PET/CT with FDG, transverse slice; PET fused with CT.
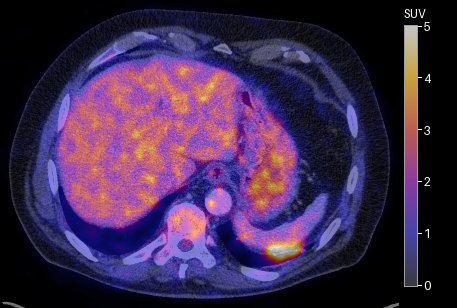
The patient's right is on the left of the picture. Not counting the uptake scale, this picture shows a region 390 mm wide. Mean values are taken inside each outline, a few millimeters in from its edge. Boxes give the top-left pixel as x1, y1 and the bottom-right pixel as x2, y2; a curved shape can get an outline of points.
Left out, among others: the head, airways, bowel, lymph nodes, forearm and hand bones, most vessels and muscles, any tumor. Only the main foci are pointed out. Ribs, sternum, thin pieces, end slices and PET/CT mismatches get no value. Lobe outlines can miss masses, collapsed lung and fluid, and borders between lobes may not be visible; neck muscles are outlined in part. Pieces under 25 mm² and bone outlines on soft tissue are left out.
Level of the lung bases and upper abdomen.
[{"structure": "liver", "location": "x1=57 y1=54 x2=244 y2=225", "uptake": "SUVmean about 2.5"}, {"structure": "left lower lobe", "location": "outline 228,222 234,238 251,255 263,259 293,252 298,254 262,265 239,261 217,230"}, {"structure": "right lower lobe", "location": "outline 183,188 162,209 153,233 138,247 119,254 103,253 78,238 66,219 60,199 62,192 70,210 86,225 98,229 121,229 138,222 163,198", "uptake": "SUVmean about 0.9, well below the liver"}, {"structure": "spleen", "location": "x1=234 y1=194 x2=327 y2=248", "uptake": "SUVmean about 1.9, below the liver"}, {"structure": "stomach", "location": "x1=235 y1=85 x2=299 y2=222", "uptake": "SUVmean about 2.5; within 1 cm of its outline or inside it: peak SUV 4.5 in this picture"}, {"structure": "aorta", "location": "x1=205 y1=188 x2=231 y2=214", "uptake": "SUVmean about 2.1, below the liver"}, {"structure": "inferior vena cava", "location": "x1=168 y1=174 x2=182 y2=185"}, {"structure": "left deep back muscles", "location": "x1=188 y1=262 x2=242 y2=285", "uptake": "SUVmean about 0.7"}, {"structure": "right deep back muscles", "location": "x1=126 y1=260 x2=178 y2=278", "uptake": "SUVmean about 0.8"}, {"structure": "sternum", "location": "x1=215 y1=44 x2=229 y2=52"}, {"structure": "vertebrae (parts of two levels)", "location": "x1=154 y1=203 x2=214 y2=267 and x1=180 y1=265 x2=187 y2=276", "uptake": "SUVmean about 2.3"}, {"structure": "right ribs", "location": "x1=89 y1=43 x2=119 y2=67 and x1=58 y1=95 x2=68 y2=128 and x1=48 y1=160 x2=57 y2=191 and x1=66 y1=231 x2=96 y2=261 and outline 162,234 165,234 165,242 155,247 147,258 142,261 125,262 129,255 140,251"}, {"structure": "left ribs", "location": "x1=348 y1=106 x2=356 y2=136 and x1=348 y1=166 x2=356 y2=193 and x1=317 y1=218 x2=339 y2=248 and x1=206 y1=236 x2=214 y2=245 and x1=242 y1=268 x2=276 y2=279"}]
A focus of increased uptake lies in the chest, left of the midline, next to the spleen and the left lower lobe, at x1=268 y1=245 x2=298 y2=258; peak over SUV 5, where the scale ends.